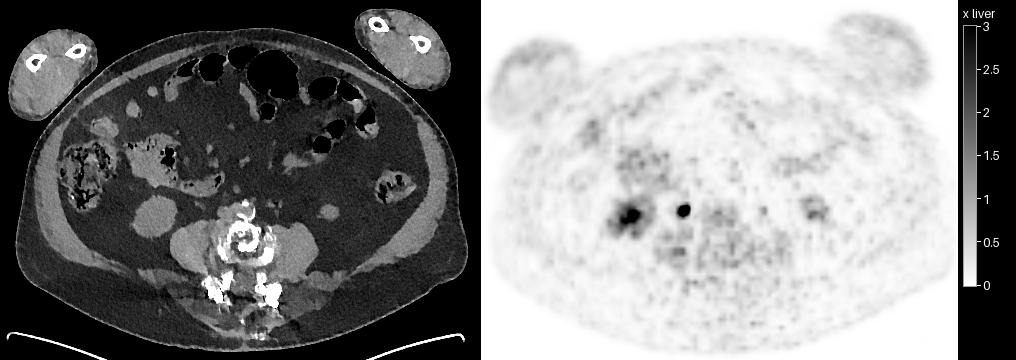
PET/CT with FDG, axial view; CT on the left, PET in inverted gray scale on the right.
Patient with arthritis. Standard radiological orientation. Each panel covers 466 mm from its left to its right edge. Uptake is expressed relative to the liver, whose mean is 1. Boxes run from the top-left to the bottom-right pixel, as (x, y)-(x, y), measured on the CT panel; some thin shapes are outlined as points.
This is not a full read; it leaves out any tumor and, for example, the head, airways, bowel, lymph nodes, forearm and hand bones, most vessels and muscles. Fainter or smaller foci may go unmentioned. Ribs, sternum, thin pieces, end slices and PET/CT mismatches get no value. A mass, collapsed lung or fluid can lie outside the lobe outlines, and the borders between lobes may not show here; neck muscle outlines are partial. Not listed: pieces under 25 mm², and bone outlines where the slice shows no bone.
Abdomen.
| Structure | Location | Uptake |
|---|---|---|
| left kidney | (323, 205)-(338, 218) | - |
| right kidney | (133, 196)-(176, 235) | mean uptake 2.0 times the liver's |
| aorta | (245, 207)-(250, 214) | - |
| right common iliac artery | (232, 202)-(237, 212) | - |
| inferior vena cava | (220, 208)-(230, 215) | - |
| left deep back muscles | (250, 288)-(318, 330) | mean uptake 0.3 times the liver's |
| right deep back muscles | (173, 293)-(237, 330) | mean uptake 0.2 times the liver's |
| left psoas | (278, 225)-(314, 275) | mean uptake 0.6 times the liver's |
| right psoas | (172, 222)-(212, 269) | mean uptake 0.8 times the liver's |
| vertebrae (parts of two levels) | outline (236, 222) (242, 224) (247, 222) (253, 225) (255, 232) (246, 231) (242, 234) (233, 232) (230, 235) (229, 244) (225, 244) (222, 250) (225, 256) (225, 260) (223, 260) (217, 252) (217, 247) (230, 232) (231, 225) and (240, 238)-(256, 250) and (248, 248)-(273, 264) and (223, 270)-(232, 284) and (257, 273)-(265, 281) and (256, 279)-(264, 292) and (268, 285)-(278, 295) | - |
Increased uptake in or close to the right kidney lies at (138, 206)-(160, 228); peak above 3 times the liver's mean, the top of the scale.
Further areas of uptake in the abdomen or pelvis: (196, 204)-(209, 217); peak above 3 times the liver's mean, the top of the scale.